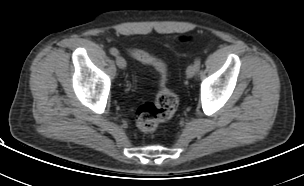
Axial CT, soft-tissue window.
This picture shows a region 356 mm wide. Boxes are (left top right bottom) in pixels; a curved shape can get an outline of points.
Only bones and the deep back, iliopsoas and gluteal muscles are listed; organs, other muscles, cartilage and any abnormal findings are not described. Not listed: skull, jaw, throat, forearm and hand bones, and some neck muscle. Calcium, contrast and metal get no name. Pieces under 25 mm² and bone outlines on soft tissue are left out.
Pelvis.
[{"structure": "left ilium", "location": "(201 54 239 114)"}, {"structure": "right ilium", "location": "(72 48 109 113)"}, {"structure": "sacrum", "location": "(124 146 181 163)"}, {"structure": "left gluteus maximus", "location": "(184 120 268 159)"}, {"structure": "right gluteus maximus", "location": "outline 38,109 84,124 109,139 119,149 121,157 115,158 94,148 43,134 37,127"}, {"structure": "left gluteus medius", "location": "(219 62 276 124)"}, {"structure": "right gluteus medius", "location": "(30 58 66 116)"}, {"structure": "left gluteus minimus", "location": "outline 248,60 257,63 247,86 237,101 231,107 225,108 238,84 243,64"}, {"structure": "right gluteus minimus", "location": "(55 52 81 106)"}, {"structure": "left iliopsoas", "location": "(202 43 242 76)"}, {"structure": "right iliopsoas", "location": "(68 39 113 74)"}]